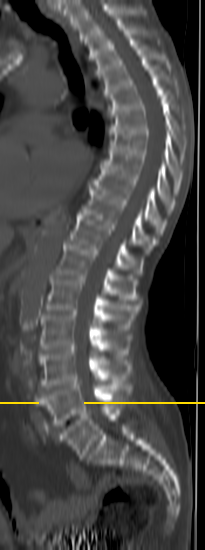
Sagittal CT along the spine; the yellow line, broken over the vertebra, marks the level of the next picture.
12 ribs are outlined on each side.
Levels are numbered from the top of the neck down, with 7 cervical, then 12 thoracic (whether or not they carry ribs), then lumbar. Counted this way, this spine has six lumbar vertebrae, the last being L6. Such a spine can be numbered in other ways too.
Level: L5.
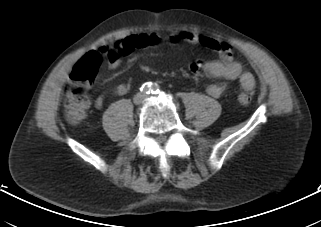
CT, axial slice, soft-tissue window.
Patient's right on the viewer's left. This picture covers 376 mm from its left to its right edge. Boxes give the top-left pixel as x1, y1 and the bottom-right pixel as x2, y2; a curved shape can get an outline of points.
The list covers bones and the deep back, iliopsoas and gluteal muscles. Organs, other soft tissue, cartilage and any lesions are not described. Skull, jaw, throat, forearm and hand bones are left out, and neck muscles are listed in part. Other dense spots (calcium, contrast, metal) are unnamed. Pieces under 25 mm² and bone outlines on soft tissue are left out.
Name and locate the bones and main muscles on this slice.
L5 vertebra at x1=131 y1=97 x2=195 y2=146 and x1=167 y1=140 x2=184 y2=155 and x1=144 y1=141 x2=158 y2=155 and x1=161 y1=156 x2=166 y2=169. The left ilium is at outline 261,106 265,107 265,120 228,150 218,168 211,164 210,157 214,147 243,128. Right ilium: outline 69,139 97,156 102,162 102,167 97,168 76,153 69,145. Left deep back muscles at x1=171 y1=153 x2=207 y2=187. Right deep back muscles at x1=110 y1=152 x2=160 y2=192. The left gluteus medius is at x1=231 y1=132 x2=258 y2=155. Left psoas: x1=183 y1=93 x2=218 y2=126. Right psoas: x1=103 y1=100 x2=133 y2=140.